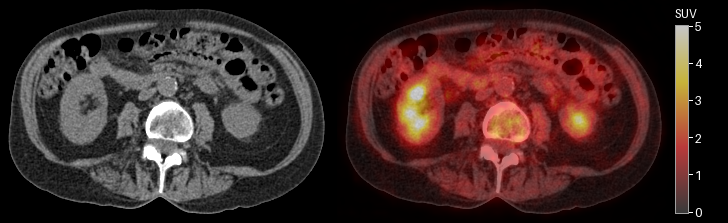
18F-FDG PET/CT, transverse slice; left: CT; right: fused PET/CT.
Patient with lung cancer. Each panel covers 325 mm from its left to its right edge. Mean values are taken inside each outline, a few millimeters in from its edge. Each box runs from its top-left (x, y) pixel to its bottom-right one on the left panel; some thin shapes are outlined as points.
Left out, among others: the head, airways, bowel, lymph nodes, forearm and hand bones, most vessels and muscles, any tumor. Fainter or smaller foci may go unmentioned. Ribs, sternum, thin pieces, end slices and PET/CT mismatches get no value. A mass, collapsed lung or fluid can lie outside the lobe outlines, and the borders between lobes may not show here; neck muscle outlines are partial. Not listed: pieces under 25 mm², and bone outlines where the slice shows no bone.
Abdomen.
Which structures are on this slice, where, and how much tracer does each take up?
| Structure | Location | Uptake |
|---|---|---|
| left kidney | (222, 104) to (259, 138) | SUVmean 2.8 |
| right kidney | (60, 74) to (105, 143) | SUVmean 3.3 |
| aorta | (157, 77) to (176, 95) | SUVmean 1.6 |
| inferior vena cava | (139, 88) to (153, 98) | - |
| left deep back muscles | (169, 165) to (227, 200) | SUVmean 0.8 |
| right deep back muscles | (96, 159) to (156, 198) | SUVmean 0.9 |
| left psoas | (194, 105) to (212, 143) | SUVmean 1.8 |
| right psoas | (117, 104) to (138, 135) | SUVmean 1.2 |
| vertebrae (parts of two levels) | (144, 103) to (193, 142) and outline (147, 147) (153, 149) (161, 159) (172, 155) (180, 156) (179, 165) (169, 166) (163, 173) (160, 192) (160, 169) (154, 160) (144, 157) and (180, 152) to (186, 160) | SUVmean 2.3 |
On PET there is increased uptake at (238, 116) to (245, 123), in or next to the left kidney (peak SUV 4.6 in this picture). On PET there is increased uptake at (67, 107) to (88, 130) and (72, 86) to (86, 101), in or next to the right kidney (highest among them: peak above SUV 5, the top of the scale).